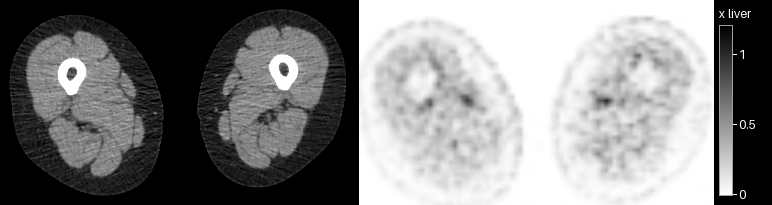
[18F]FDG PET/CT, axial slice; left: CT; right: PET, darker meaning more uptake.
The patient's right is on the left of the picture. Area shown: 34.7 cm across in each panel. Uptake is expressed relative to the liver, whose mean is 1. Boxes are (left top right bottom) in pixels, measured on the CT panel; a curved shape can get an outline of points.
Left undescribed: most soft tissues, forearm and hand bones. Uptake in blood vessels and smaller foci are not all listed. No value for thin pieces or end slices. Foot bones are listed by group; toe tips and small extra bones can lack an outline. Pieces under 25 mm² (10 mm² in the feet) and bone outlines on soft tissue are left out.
Thigh level.
[{"structure": "left femur", "location": "(269 54 297 90)", "uptake": "mean uptake 0.1 times the liver's"}, {"structure": "right femur", "location": "(58 58 85 94)", "uptake": "mean uptake 0.2 times the liver's"}]